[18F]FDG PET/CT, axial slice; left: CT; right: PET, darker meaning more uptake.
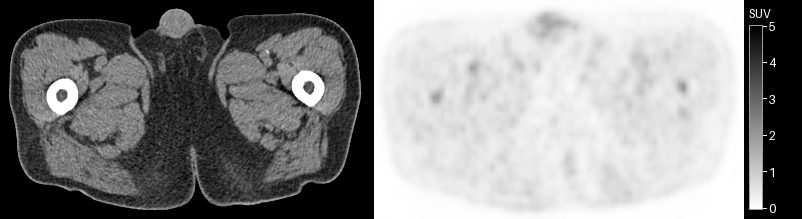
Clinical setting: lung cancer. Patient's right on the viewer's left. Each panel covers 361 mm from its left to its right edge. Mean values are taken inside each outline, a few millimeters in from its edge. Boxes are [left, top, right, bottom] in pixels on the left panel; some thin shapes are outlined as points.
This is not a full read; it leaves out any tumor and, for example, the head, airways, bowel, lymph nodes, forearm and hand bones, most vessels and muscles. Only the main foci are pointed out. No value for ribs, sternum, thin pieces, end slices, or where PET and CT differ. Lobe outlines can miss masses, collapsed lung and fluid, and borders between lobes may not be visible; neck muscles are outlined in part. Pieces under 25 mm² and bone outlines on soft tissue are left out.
Upper thighs.
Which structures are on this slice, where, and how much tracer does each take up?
| Structure | Location | Uptake |
|---|---|---|
| left gluteus maximus | [274, 121, 320, 174] | SUVmean about 0.5 |
| right gluteus maximus | [44, 133, 129, 189] | SUVmean about 0.5 |
| left femur | [292, 70, 324, 105] | SUVmean about 0.9 |
| right femur | [46, 78, 77, 114] | SUVmean about 0.9 |